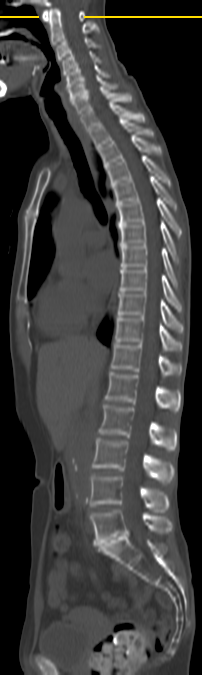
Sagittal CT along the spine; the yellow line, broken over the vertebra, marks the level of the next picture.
The slice is at C1, the atlas.
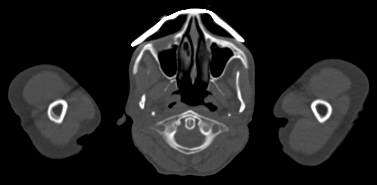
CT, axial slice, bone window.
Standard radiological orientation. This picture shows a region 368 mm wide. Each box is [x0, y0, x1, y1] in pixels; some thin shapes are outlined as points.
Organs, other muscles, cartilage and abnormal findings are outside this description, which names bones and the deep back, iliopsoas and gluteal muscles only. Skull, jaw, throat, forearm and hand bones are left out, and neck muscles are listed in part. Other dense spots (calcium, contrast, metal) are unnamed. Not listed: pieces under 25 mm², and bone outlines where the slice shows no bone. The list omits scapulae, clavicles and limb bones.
C1 vertebra: outline 186,110 225,124 228,131 219,132 200,151 192,154 176,151 153,126. Part of C2: [184, 117, 194, 129].